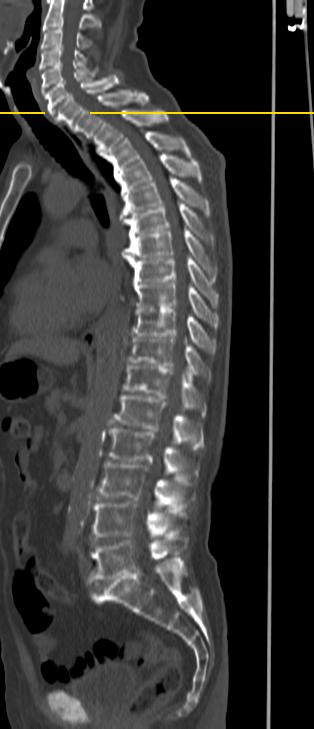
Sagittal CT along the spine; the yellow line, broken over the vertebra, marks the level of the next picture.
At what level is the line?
The slice is at C7.
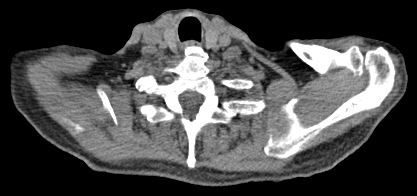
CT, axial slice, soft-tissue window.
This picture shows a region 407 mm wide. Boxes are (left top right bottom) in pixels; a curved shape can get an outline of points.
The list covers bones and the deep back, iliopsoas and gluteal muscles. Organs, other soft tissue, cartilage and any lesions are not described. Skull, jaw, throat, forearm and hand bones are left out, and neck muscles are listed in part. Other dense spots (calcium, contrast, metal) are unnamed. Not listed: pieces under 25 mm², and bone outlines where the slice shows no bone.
[{"structure": "C7 vertebra", "location": "(168 48 208 78)"}, {"structure": "part of T1", "location": "(146 77 216 112)"}, {"structure": "part of T2", "location": "outline 208,100 215,100 216,107 225,111 230,121 208,121 199,126 193,142 195,161 189,165 189,139 183,120 196,120 197,114 205,110 and (148 108 173 122)"}, {"structure": "left 1st rib", "location": "(224 80 251 88)"}, {"structure": "left 2nd rib", "location": "(224 102 264 115)"}, {"structure": "right 1st rib", "location": "(136 77 156 90)"}, {"structure": "right 2nd rib", "location": "(142 106 153 115)"}, {"structure": "left clavicle", "location": "(292 43 363 76)"}, {"structure": "left scapula", "location": "outline 379,48 386,52 391,62 393,80 390,90 376,106 331,124 308,144 286,156 266,150 270,136 276,139 289,127 282,106 297,100 292,111 297,116 300,113 297,116 299,123 306,128 316,125 363,88 367,79 364,57"}, {"structure": "right scapula", "location": "(102 96 111 112)"}, {"structure": "left deep back muscles", "location": "(199 125 231 161)"}, {"structure": "right deep back muscles", "location": "(152 120 185 155)"}]